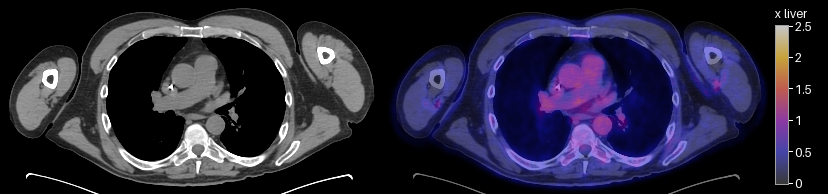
PET/CT with FDG, axial view; CT on the left, PET fused with CT on the right.
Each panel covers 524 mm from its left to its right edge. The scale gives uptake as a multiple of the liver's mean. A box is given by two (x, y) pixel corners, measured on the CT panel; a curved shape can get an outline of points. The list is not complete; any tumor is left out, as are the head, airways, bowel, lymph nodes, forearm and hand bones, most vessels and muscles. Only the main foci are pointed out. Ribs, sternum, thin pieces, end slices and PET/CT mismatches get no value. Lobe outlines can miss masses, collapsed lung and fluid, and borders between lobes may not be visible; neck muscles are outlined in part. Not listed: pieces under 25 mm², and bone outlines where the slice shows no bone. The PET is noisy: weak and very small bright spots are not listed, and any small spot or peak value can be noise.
Chest.
The left lower lobe is at (220, 116)-(279, 156), mean uptake 0.3 times the liver's. Right lower lobe (116, 115)-(183, 160): mean uptake 0.3 times the liver's. Left upper lobe (203, 39)-(284, 122): mean uptake 0.2 times the liver's. The right upper lobe is at (107, 38)-(185, 133), mean uptake 0.2 times the liver's. The aorta is at (171, 64)-(194, 87) and (205, 115)-(224, 134), mean uptake 1.0 times the liver's. The pulmonary artery is at outline (202, 55) (213, 57) (217, 64) (213, 86) (210, 90) (190, 105) (174, 109) (160, 109) (157, 106) (160, 98) (185, 91) (196, 82) (198, 73) (195, 64) and (233, 114)-(238, 118), mean uptake 0.9 times the liver's. Left deep back muscles (202, 160)-(229, 172): mean uptake 0.5 times the liver's. Right deep back muscles (168, 160)-(194, 174): mean uptake 0.4 times the liver's. Left humerus (317, 47)-(334, 64): mean uptake 0.3 times the liver's. Right humerus, (42, 69)-(57, 88), mean uptake 0.2 times the liver's. Left scapula: outline (295, 141) (299, 142) (296, 150) (280, 164) (276, 164) (276, 161). The sternum is at (180, 27)-(203, 36). Vertebrae (parts of two levels), outline (194, 125) (198, 125) (205, 131) (207, 147) (217, 152) (222, 161) (218, 162) (207, 155) (202, 155) (205, 150) (204, 145) (195, 143) (191, 147) (195, 156) (191, 156) (180, 164) (174, 163) (176, 157) (187, 149) (185, 132) (188, 127) and (196, 161)-(199, 172), mean uptake 0.8 times the liver's. The right ribs are at (107, 55)-(116, 70) and (101, 85)-(107, 97) and (102, 114)-(109, 132) and outline (183, 142) (184, 149) (172, 161) (167, 164) (168, 160) (163, 160) (160, 162) (165, 164) (152, 169) (141, 169) (132, 164) (119, 150) (122, 149) (141, 161) (158, 162) (172, 155). Left ribs at (246, 39)-(260, 47) and (275, 60)-(285, 76) and (285, 93)-(290, 105) and (279, 122)-(287, 142) and outline (211, 140) (225, 151) (237, 156) (264, 156) (258, 163) (245, 165) (223, 157) (210, 145).